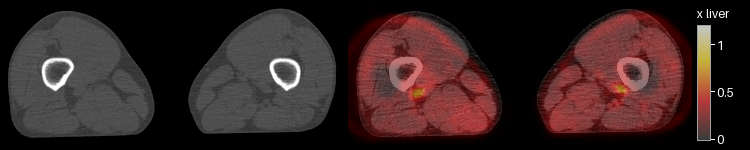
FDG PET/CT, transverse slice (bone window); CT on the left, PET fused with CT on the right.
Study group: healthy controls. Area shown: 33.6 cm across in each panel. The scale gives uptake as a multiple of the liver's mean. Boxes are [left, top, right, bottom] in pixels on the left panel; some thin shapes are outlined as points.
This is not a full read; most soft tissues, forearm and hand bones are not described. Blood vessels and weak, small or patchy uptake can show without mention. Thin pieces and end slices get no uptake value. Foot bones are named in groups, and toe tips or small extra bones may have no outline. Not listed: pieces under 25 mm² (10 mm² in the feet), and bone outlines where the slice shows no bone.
The slice passes through the thighs.
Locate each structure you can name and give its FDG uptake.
[{"structure": "left femur", "location": "[269, 57, 300, 91]", "uptake": "about 0.1 x liver"}, {"structure": "right femur", "location": "[41, 57, 74, 91]", "uptake": "about 0.2 x liver"}]